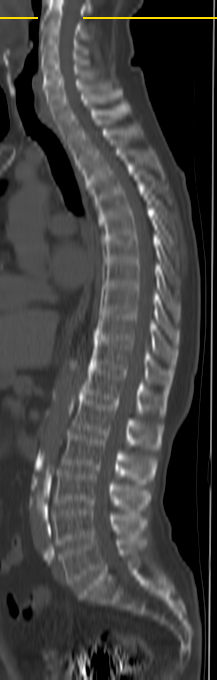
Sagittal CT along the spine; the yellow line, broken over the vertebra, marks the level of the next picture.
The line crosses the C2 vertebral body.
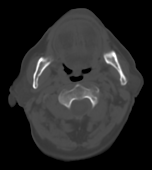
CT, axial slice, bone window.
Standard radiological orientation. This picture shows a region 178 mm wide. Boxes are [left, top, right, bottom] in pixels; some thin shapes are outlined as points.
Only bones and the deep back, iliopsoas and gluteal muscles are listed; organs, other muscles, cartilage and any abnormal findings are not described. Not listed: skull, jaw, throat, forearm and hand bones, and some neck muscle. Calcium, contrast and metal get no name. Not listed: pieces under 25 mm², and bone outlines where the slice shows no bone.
The C2 vertebra is at [59, 85, 98, 107].